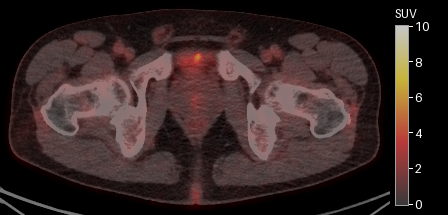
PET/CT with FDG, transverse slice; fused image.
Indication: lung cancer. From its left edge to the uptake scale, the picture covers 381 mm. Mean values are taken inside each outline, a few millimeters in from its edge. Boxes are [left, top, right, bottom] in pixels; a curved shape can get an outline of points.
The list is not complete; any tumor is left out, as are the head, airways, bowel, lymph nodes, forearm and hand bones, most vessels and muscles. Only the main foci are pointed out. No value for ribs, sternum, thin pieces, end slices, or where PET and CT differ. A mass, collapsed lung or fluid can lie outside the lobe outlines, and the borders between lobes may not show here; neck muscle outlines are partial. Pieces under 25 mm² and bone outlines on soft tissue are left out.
The slice passes through the pelvis.
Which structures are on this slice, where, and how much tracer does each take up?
The urinary bladder is at [176, 48, 212, 80], peak SUV 5.8 in this picture. Left femoral artery at [271, 45, 279, 55]. The right femoral artery is at [114, 42, 123, 53]. Left femoral vein: [260, 50, 270, 61]. Right femoral vein at [124, 47, 134, 58]. Left gluteus maximus, [216, 141, 348, 185], SUVmean about 0.6. The right gluteus maximus is at [42, 134, 175, 183], SUVmean about 0.5. The left iliopsoas is at [283, 52, 314, 82], SUVmean about 0.7. Right iliopsoas, [84, 51, 112, 72], SUVmean about 0.7. The left ischium is at [247, 103, 279, 159], SUVmean about 0.9. Left acetabulum and superior pubic ramus [218, 52, 259, 92]: SUVmean about 1.0. Right acetabulum, superior pubic ramus and ischium, outline 164,54 169,55 168,74 158,80 151,79 144,91 143,143 135,154 125,156 111,120 138,104 138,95 129,80 131,72, SUVmean about 0.9. The left femur is at [264, 79, 349, 138], SUVmean about 0.6. Right femur [41, 76, 130, 135]: SUVmean about 0.6.
Increased uptake in or close to the urinary bladder lies at [194, 54, 200, 62]; peak SUV 5.8 in this picture.